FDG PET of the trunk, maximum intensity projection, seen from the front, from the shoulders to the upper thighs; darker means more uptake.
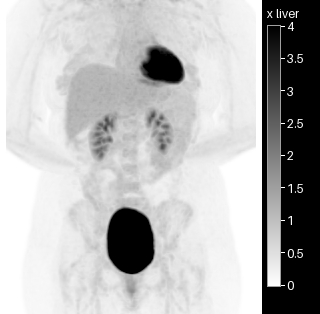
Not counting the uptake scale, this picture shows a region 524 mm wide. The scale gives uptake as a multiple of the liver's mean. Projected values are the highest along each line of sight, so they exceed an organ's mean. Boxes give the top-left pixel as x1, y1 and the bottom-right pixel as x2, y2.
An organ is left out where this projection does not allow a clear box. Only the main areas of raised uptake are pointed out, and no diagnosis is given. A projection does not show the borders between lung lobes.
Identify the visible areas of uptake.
Organs that stand out:
- Heart: x1=114 y1=36 x2=185 y2=89; peak over 4 x liver, where the scale ends
- Liver: x1=65 y1=64 x2=166 y2=148; projected value about 1.1 x the liver's mean
- Left kidney: x1=144 y1=106 x2=177 y2=161; peak uptake 2.9 times the liver's mean
- Right kidney: x1=86 y1=110 x2=117 y2=165; peak uptake 3.0 times the liver's mean
- Urinary bladder: x1=106 y1=233 x2=155 y2=275; peak over 4 x liver, where the scale ends
There is also increased uptake at x1=106 y1=206 x2=154 y2=246 on this projection (peak over 4 x liver, where the scale ends).